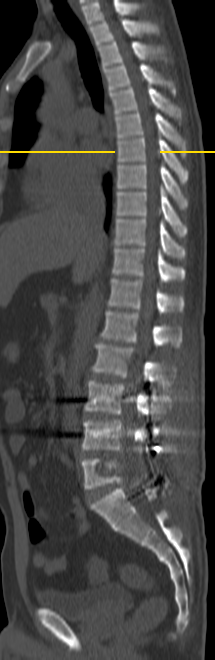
The yellow line on this side view shows where the following axial slice lies.
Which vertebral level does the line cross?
The line runs through the body of T7.
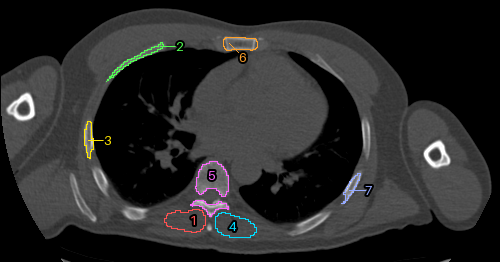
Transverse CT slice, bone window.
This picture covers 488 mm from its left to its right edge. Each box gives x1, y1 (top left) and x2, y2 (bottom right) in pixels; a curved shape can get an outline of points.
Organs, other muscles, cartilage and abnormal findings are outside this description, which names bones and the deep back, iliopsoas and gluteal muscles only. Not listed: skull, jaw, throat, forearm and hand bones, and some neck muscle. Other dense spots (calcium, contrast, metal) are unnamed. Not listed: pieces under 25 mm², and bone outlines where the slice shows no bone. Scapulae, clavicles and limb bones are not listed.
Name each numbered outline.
1: right deep back muscles
2: right 4th rib
3: right 5th rib
4: left deep back muscles
5: T7 vertebra
6: sternum
7: left 6th rib
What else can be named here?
Left 4th rib: x1=312 y1=55 x2=344 y2=81
Left 5th rib: x1=361 y1=119 x2=370 y2=158
Left 7th rib: outline 318,213 328,214 322,222 313,228 299,234 288,234 295,229 297,224
Right 6th rib: x1=94 y1=169 x2=108 y2=195
Right 7th rib: x1=123 y1=207 x2=148 y2=218